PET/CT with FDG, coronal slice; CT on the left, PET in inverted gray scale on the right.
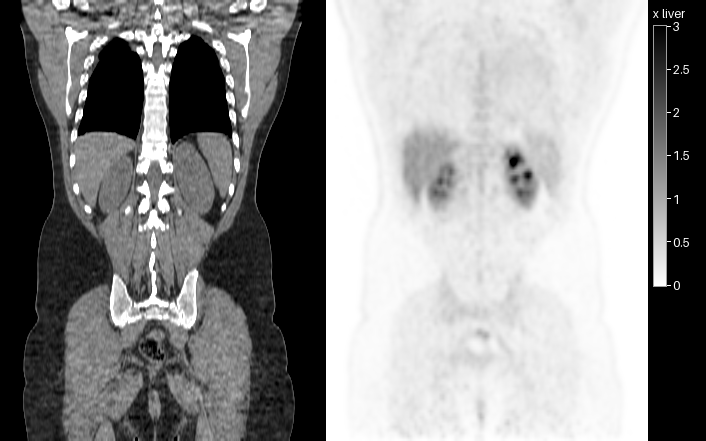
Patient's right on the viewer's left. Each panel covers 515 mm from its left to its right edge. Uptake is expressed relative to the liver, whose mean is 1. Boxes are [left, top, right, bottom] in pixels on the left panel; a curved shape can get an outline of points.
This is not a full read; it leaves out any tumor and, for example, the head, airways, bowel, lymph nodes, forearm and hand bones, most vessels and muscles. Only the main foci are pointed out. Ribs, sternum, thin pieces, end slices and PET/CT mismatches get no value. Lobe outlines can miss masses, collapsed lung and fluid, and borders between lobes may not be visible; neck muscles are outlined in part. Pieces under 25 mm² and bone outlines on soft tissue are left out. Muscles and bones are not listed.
The plane lies in the back part of the trunk.
Outlined structures:
- Left kidney: [176, 144, 213, 212]; about 1.6 x liver
- Right kidney: [99, 156, 132, 209]; about 1.5 x liver
- Liver: [75, 131, 133, 205]; here 1.1 times the whole liver's mean
- Lower lobe of the left lung: [170, 47, 231, 143]; about 0.4 x liver
- Lower lobe of the right lung: [78, 53, 142, 137]; about 0.3 x liver
- Upper lobe of the left lung: [181, 34, 216, 58]
- Upper lobe of the right lung: [99, 38, 131, 58]
- Spleen: [198, 134, 231, 196]; about 0.7 x liver
On PET there is increased uptake at [183, 153, 194, 168], [186, 175, 191, 180] and [198, 172, 205, 180], in or next to the left kidney (brightest of these: peak above the display maximum of 3 x liver). Increased uptake in or close to the right kidney lies at [113, 178, 115, 184]; up to 2.1 x liver.